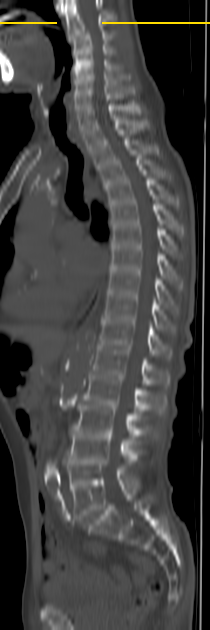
The yellow line on this side view shows where the following axial slice lies.
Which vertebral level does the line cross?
The line crosses the C2 vertebral body.
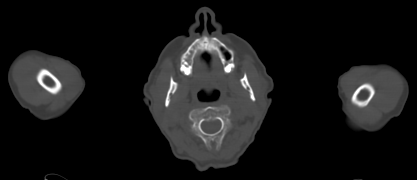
Transverse CT slice, bone window.
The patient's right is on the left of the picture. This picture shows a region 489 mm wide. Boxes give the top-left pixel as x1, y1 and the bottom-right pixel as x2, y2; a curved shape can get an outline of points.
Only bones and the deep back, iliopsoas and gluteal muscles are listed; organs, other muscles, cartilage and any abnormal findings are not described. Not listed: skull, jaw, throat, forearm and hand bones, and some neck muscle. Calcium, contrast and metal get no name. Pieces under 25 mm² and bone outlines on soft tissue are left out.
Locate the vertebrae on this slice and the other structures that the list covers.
[{"structure": "C2 vertebra", "location": "x1=189 y1=106 x2=230 y2=149"}, {"structure": "left humerus", "location": "x1=352 y1=82 x2=374 y2=107"}, {"structure": "right humerus", "location": "x1=36 y1=68 x2=60 y2=94"}]